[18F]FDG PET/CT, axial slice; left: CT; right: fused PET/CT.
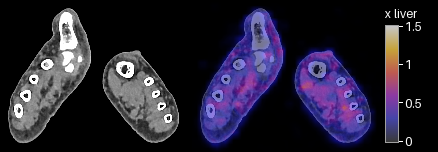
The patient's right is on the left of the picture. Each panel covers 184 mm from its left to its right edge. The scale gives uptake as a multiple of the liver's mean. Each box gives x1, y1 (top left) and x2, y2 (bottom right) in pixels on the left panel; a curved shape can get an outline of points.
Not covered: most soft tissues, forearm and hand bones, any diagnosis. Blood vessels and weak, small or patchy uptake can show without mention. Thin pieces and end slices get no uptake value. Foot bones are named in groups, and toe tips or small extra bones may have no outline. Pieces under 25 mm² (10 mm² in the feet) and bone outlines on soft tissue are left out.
Ankle or foot level.
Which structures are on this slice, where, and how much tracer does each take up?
Structures:
- Left metatarsal bones: x1=116 y1=60 x2=135 y2=77 and x1=145 y1=77 x2=153 y2=85 and x1=165 y1=114 x2=171 y2=122 and x1=157 y1=101 x2=165 y2=110 and x1=152 y1=91 x2=159 y2=97; mean uptake 0.1 times the liver's
- Right metatarsal bones: x1=40 y1=48 x2=81 y2=70 and x1=14 y1=88 x2=30 y2=117 and x1=30 y1=74 x2=38 y2=83; mean uptake 0.2 times the liver's
- Right toe bones: x1=59 y1=12 x2=78 y2=47; mean uptake 0.1 times the liver's